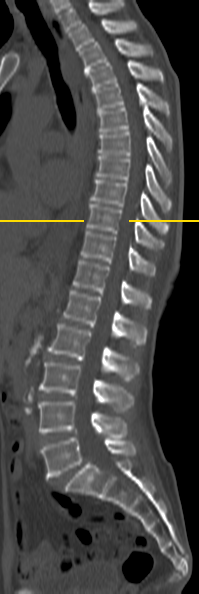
Sagittal CT along the spine; the yellow line, broken over the vertebra, marks the level of the next picture.
The line runs through the body of T10.
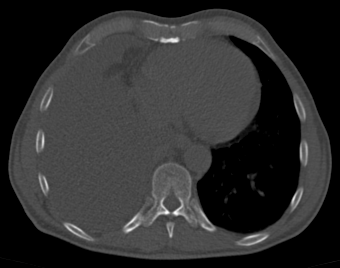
Transverse CT slice, bone window.
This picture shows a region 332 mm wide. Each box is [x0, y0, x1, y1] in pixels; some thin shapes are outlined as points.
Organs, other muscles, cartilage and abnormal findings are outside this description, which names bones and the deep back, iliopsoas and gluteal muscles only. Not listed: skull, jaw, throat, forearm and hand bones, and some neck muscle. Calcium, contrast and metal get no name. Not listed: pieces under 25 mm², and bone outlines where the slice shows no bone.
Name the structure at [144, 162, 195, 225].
T10 vertebra.
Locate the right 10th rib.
At [122, 198, 151, 233].
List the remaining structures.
Left 7th rib: [299, 141, 306, 166]
Sternum: [155, 25, 180, 42]
Left deep back muscles: [175, 221, 221, 248]
Right 8th rib: [39, 173, 47, 195]
Left 10th rib: [191, 199, 215, 231]
Left 5th rib: [255, 36, 274, 58]
Left 9th rib: [236, 233, 268, 245]
Right 5th rib: [75, 35, 94, 54]
Left 6th rib: [295, 95, 305, 121]
Right deep back muscles: [129, 221, 166, 245]
Right 7th rib: [36, 130, 43, 154]
Right 9th rib: [64, 222, 95, 240]
Left 8th rib: [290, 189, 301, 212]
Right 6th rib: [39, 89, 52, 111]
Part of T9: [167, 221, 174, 237]